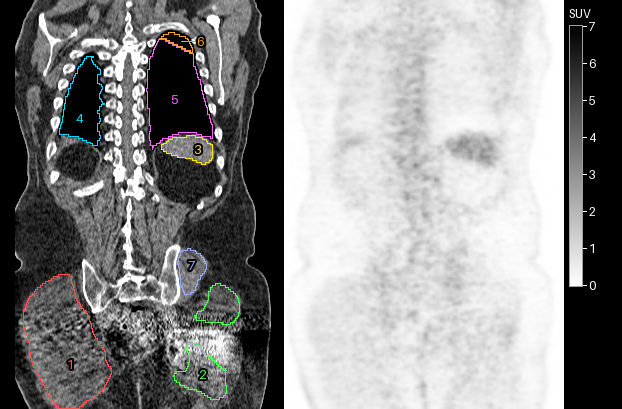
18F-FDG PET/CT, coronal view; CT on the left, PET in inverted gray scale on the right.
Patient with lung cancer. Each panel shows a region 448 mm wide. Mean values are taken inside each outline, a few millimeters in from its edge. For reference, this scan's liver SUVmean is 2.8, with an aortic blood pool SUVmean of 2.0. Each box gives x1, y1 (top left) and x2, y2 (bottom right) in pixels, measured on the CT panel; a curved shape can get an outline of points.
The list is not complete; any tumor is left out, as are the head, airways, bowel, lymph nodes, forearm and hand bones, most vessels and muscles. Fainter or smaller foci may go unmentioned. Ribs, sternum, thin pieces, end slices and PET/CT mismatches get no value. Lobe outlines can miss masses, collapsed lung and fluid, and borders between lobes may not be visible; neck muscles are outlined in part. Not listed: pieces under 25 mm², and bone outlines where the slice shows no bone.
The plane lies in the back part of the trunk.
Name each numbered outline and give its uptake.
1: right gluteus maximus, SUVmean 0.8
2: left gluteus maximus, SUVmean 0.7
3: spleen, SUVmean 2.4, similar to the liver
4: right lower lobe, SUVmean 0.7, well below the liver
5: left lower lobe, SUVmean 0.5, well below the liver
6: left upper lobe
7: left gluteus medius, SUVmean 0.7
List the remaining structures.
Liver: x1=65 y1=139 x2=71 y2=142
Left deep back muscles: x1=133 y1=199 x2=181 y2=265 and x1=133 y1=0 x2=151 y2=37; SUVmean 1.0
Right deep back muscles: x1=74 y1=176 x2=124 y2=280 and x1=103 y1=4 x2=124 y2=42; SUVmean 0.8
Left ilium: x1=161 y1=244 x2=179 y2=303; SUVmean 1.4
Right ilium: x1=82 y1=259 x2=100 y2=310; SUVmean 1.1
Sacrum: x1=97 y1=272 x2=163 y2=312; SUVmean 1.0
Left scapula: outline 213,6 218,17 220,83 223,90 222,104 218,102 220,93 218,39 213,26 207,22 208,15 213,12; SUVmean 0.9
Right scapula: outline 39,15 42,15 47,33 52,38 61,39 63,36 66,36 67,34 69,36 76,30 75,37 73,35 72,37 66,37 64,40 61,40 60,42 58,40 54,43 51,49 49,65 47,66 45,74 43,73 50,57 50,43 43,33 42,28 40,27
Vertebrae (parts of 18 levels): x1=126 y1=2 x2=130 y2=7 and x1=125 y1=13 x2=130 y2=22 and x1=125 y1=23 x2=132 y2=33 and x1=144 y1=24 x2=152 y2=33 and x1=122 y1=34 x2=135 y2=44 and x1=106 y1=39 x2=116 y2=48 and x1=117 y1=41 x2=145 y2=57 and x1=111 y1=56 x2=124 y2=70 and x1=131 y1=56 x2=139 y2=68 and x1=115 y1=69 x2=122 y2=80 and x1=133 y1=69 x2=136 y2=82 and x1=116 y1=84 x2=121 y2=97 and x1=133 y1=86 x2=136 y2=98 and x1=117 y1=101 x2=121 y2=112 and x1=133 y1=105 x2=137 y2=115 and x1=115 y1=116 x2=120 y2=127 and x1=133 y1=120 x2=135 y2=128 and x1=114 y1=131 x2=120 y2=145 and x1=131 y1=133 x2=136 y2=145 and x1=112 y1=148 x2=124 y2=179 and x1=133 y1=150 x2=139 y2=162 and x1=134 y1=167 x2=144 y2=183 and x1=114 y1=173 x2=118 y2=181 and x1=126 y1=180 x2=139 y2=198 and x1=140 y1=188 x2=144 y2=196 and x1=153 y1=195 x2=158 y2=200 and x1=126 y1=199 x2=130 y2=215 and x1=122 y1=216 x2=130 y2=232 and x1=123 y1=233 x2=132 y2=249 and x1=124 y1=248 x2=130 y2=260 and x1=123 y1=261 x2=132 y2=267; SUVmean 1.6
Right ribs: x1=82 y1=39 x2=104 y2=46 and x1=70 y1=51 x2=85 y2=59 and x1=95 y1=53 x2=110 y2=59 and x1=64 y1=64 x2=74 y2=72 and x1=103 y1=68 x2=113 y2=76 and x1=58 y1=79 x2=67 y2=89 and x1=105 y1=83 x2=115 y2=93 and x1=54 y1=98 x2=62 y2=110 and x1=106 y1=98 x2=115 y2=108 and x1=105 y1=114 x2=113 y2=123 and x1=51 y1=116 x2=59 y2=130 and x1=105 y1=131 x2=112 y2=140 and x1=47 y1=143 x2=55 y2=157 and x1=105 y1=150 x2=111 y2=160 and x1=51 y1=171 x2=58 y2=181 and x1=75 y1=182 x2=102 y2=194
Left ribs: x1=154 y1=23 x2=186 y2=31 and x1=191 y1=38 x2=200 y2=44 and x1=147 y1=39 x2=154 y2=46 and x1=196 y1=53 x2=203 y2=63 and x1=141 y1=54 x2=146 y2=63 and x1=138 y1=68 x2=144 y2=80 and x1=199 y1=69 x2=207 y2=78 and x1=138 y1=83 x2=143 y2=95 and x1=203 y1=84 x2=212 y2=97 and x1=138 y1=98 x2=142 y2=110 and x1=208 y1=103 x2=214 y2=115 and x1=138 y1=114 x2=143 y2=125 and x1=215 y1=128 x2=220 y2=142 and x1=138 y1=131 x2=143 y2=142 and x1=140 y1=150 x2=145 y2=162 and x1=217 y1=156 x2=222 y2=168 and x1=146 y1=174 x2=152 y2=183 and x1=215 y1=186 x2=220 y2=194 and x1=196 y1=201 x2=202 y2=207